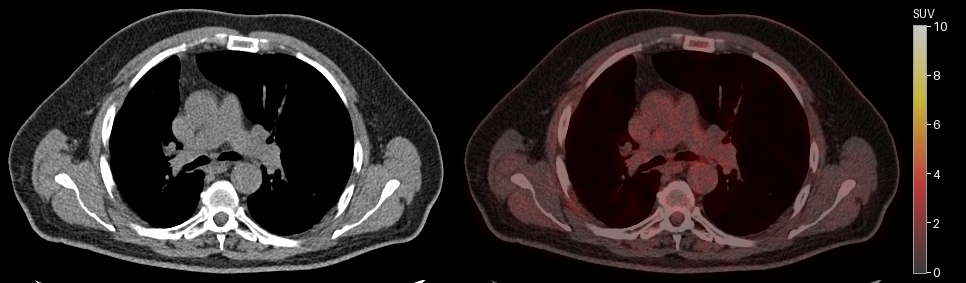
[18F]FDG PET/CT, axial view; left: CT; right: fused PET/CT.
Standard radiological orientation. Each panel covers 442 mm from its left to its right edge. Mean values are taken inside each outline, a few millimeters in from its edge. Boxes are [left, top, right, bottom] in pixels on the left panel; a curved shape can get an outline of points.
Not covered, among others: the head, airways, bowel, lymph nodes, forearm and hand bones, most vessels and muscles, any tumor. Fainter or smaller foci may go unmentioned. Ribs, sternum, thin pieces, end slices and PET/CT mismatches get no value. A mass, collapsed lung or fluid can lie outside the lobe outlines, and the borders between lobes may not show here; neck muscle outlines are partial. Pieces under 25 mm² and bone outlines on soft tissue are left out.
Thoracic level.
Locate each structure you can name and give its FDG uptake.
The left lower lobe is at [248, 162, 351, 235], SUVmean 0.5. The left upper lobe is at [197, 51, 353, 166], SUVmean 0.4. Right upper lobe [109, 56, 202, 227]: SUVmean 0.5. Aorta, [231, 162, 262, 193] and [185, 93, 216, 124], SUVmean 1.4. Pulmonary artery, outline 229,93 234,94 241,105 241,126 266,145 279,148 279,162 274,166 237,152 228,141 218,142 216,146 199,152 188,152 189,143 217,116 223,97, SUVmean 1.4. Left deep back muscles, [226, 234, 259, 253], SUVmean 0.8. Right deep back muscles, [182, 233, 216, 250], SUVmean 0.8. Left scapula: outline 390,180 396,180 397,187 363,220 333,237 336,231 358,222 374,208 385,185. The right scapula is at outline 59,174 66,174 71,179 83,205 104,223 112,226 113,229 102,224 82,207 76,192 55,179. Sternum at [227, 36, 258, 51]. Vertebrae (parts of two levels) at [208, 182, 237, 203] and outline 211,208 230,210 236,226 229,227 227,230 206,227 197,235 186,238 185,234 188,231 205,226 and [238, 230, 254, 239] and [217, 234, 224, 247]. Right ribs at [129, 45, 184, 87] and [103, 107, 113, 144] and [101, 159, 113, 196] and outline 202,208 206,213 205,218 177,238 145,235 135,227 143,230 167,230 193,218. Left ribs at outline 297,54 301,54 312,62 318,63 320,67 330,74 341,90 347,106 331,82 316,67 304,59 298,58 and [354, 143, 361, 172] and [335, 187, 351, 218] and outline 240,208 250,221 266,233 296,243 288,246 262,242 238,219 236,214.